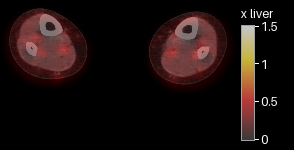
18F-FDG PET/CT, axial view; PET fused with CT.
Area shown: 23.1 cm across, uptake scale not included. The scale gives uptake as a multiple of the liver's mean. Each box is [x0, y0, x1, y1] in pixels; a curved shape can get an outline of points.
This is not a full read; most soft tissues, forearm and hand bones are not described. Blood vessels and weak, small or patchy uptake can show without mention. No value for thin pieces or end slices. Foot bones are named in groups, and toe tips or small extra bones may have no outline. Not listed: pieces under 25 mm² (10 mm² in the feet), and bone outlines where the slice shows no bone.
Lower legs.
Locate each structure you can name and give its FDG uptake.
[{"structure": "left fibula", "location": "[197, 46, 208, 58]"}, {"structure": "right fibula", "location": "[26, 42, 36, 55]"}, {"structure": "left tibia", "location": "[175, 17, 198, 39]", "uptake": "mean uptake 0.1 times the liver's"}, {"structure": "right tibia", "location": "[39, 14, 61, 36]", "uptake": "mean uptake 0.1 times the liver's"}]